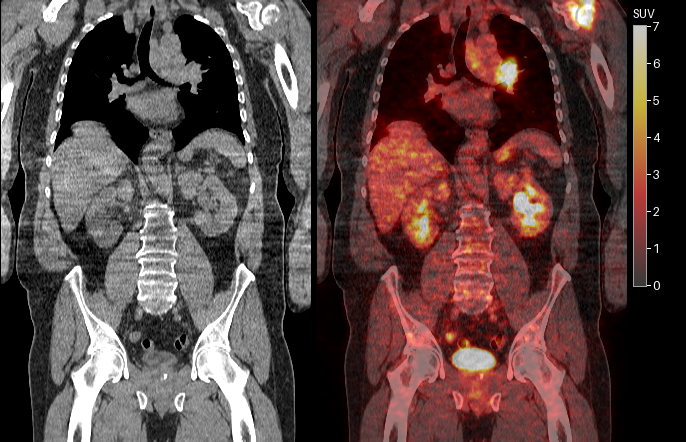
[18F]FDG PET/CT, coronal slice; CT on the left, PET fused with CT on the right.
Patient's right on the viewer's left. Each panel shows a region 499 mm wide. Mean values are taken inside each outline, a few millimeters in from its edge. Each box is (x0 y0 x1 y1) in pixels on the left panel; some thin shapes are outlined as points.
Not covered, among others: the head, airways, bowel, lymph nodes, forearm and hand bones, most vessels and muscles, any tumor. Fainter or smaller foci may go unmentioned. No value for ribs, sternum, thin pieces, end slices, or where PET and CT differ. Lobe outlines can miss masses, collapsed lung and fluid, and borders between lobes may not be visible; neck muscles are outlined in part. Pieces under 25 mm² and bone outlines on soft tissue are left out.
The plane lies in the middle of the trunk.
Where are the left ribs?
At (194 15 208 23) and (214 28 224 35) and (226 45 232 51) and (232 60 238 68) and (236 75 242 85) and (238 92 243 102) and (240 109 245 121) and (243 131 248 141) and (247 154 251 162) and (250 182 254 192).
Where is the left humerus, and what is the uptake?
At (275 43 296 108) and (261 2 278 23); SUVmean 1.0 away from the focus.
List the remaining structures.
Aorta: (159 34 180 59) and (146 142 170 162) and (150 170 167 190); SUVmean 2.1, below the liver
Right iliopsoas: (84 225 139 325); SUVmean 1.4
Left kidney: (178 172 236 235); SUVmean 3.7, above the liver
Right middle lobe: (63 92 114 108); SUVmean 0.6, well below the liver
Left upper lobe: (174 15 236 106); SUVmean 0.6, well below the liver
Right scapula: (43 0 66 21); SUVmean 1.5
Right ilium and acetabulum: outline 74,266 79,266 81,270 81,293 88,308 96,317 106,322 123,346 128,377 123,375 118,377 120,374 119,361 111,353 101,351 92,355 88,351 91,337 82,309 77,302 69,281 65,280 65,275; SUVmean 1.8
Liver: (51 122 128 231); SUVmean 2.6 outside the focus
Right upper lobe: (63 17 134 98); SUVmean 0.6, well below the liver
Left lower lobe: (173 94 243 149); SUVmean 0.6, well below the liver
Sacrum: (145 307 150 312) and (160 309 166 312)
Pancreas: (204 169 213 173)
Right humerus: (1 82 12 117); SUVmean 0.5
Left femur: (196 346 255 441); SUVmean 1.2
Right lower lobe: (54 101 147 162); SUVmean 0.8, well below the liver
Vertebrae (parts of five levels): (146 202 166 207) and (140 212 175 231) and (136 236 176 256) and (139 258 174 276) and (138 281 176 301); SUVmean 2.4
Left gluteus minimus: (230 303 246 360); SUVmean 1.2
Left scapula: (236 0 263 29); SUVmean 1.4
Left thyroid lobe: (160 13 164 18)
Right gluteus medius: (49 283 72 372); SUVmean 1.1
Left ilium and acetabulum: outline 239,264 243,264 254,278 243,288 232,311 226,335 229,351 221,351 215,347 206,351 198,361 199,372 205,379 198,375 195,379 192,379 192,356 197,339 207,324 217,318 232,299 235,293 236,270; SUVmean 1.6
Left adrenal gland: (174 163 180 173)
Left atrium: (131 94 174 119); SUVmean 1.5, below the liver
Portal and splenic vein: (204 161 208 164)
Right gluteus minimus: (71 300 87 362); SUVmean 1.4
Left inferior pubic (ischiopubic) ramus: (173 391 184 411); SUVmean 2.1
Spleen: (183 129 246 168); SUVmean 1.6, below the liver
Left gluteus medius: (242 283 266 357); SUVmean 0.8
Right ribs: (97 13 111 21) and (82 24 93 31) and (72 41 78 48) and (65 58 70 65) and (61 75 65 83) and (57 92 62 102) and (55 110 60 121) and (51 131 55 143) and (46 155 50 166) and (45 187 48 196)
Right kidney: (86 178 133 246); SUVmean 3.5, above the liver
Left iliopsoas: (177 221 234 327); SUVmean 1.2
Right inferior pubic (ischiopubic) ramus: (136 391 146 409); SUVmean 2.2
Urinary bladder: (142 352 176 364); peak above SUV 7, the top of the scale
Pulmonary artery: (165 67 185 81) and (115 84 139 95) and (175 58 178 61); SUVmean 2.3, similar to the liver
Stomach: (177 152 191 162); SUVmean 3.4, above the liver
Right thyroid lobe: (138 2 145 16)
Right adrenal gland: (127 167 131 173)
Right femur: (67 348 123 441); SUVmean 1.1
On PET there is increased uptake at (136 346 179 372), in or next to the urinary bladder (peak above SUV 7, the top of the scale). On PET there is increased uptake at (197 184 228 231), in or next to the left kidney (peak above SUV 7, the top of the scale). On PET there is increased uptake at (91 200 114 242) and (124 185 128 188), in or next to the right kidney (highest among them: peak above SUV 7, the top of the scale).
An area of increased uptake lies in the chest, left of the midline, next to the left upper lobe and the pulmonary artery, covering (179 56 202 91); peak above SUV 7, the top of the scale. A focus of increased uptake lies at the edge of the left humerus, at (252 0 278 29); peak above SUV 7, the top of the scale. Focal uptake in the chest, near the midline, next to the aorta, at (150 47 165 68): peak SUV 5.3 in this picture. A focus of increased uptake lies over the liver, at (83 195 87 198); peak SUV 4.3 in this picture.
There is increased uptake outside the named organs at (131 333 135 340) (peak SUV 6.0 in this picture). Uptake is also increased at (147 341 151 344) (peak SUV 4.7 in this picture).